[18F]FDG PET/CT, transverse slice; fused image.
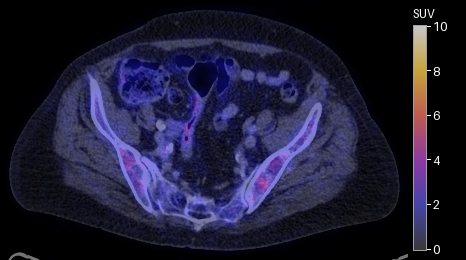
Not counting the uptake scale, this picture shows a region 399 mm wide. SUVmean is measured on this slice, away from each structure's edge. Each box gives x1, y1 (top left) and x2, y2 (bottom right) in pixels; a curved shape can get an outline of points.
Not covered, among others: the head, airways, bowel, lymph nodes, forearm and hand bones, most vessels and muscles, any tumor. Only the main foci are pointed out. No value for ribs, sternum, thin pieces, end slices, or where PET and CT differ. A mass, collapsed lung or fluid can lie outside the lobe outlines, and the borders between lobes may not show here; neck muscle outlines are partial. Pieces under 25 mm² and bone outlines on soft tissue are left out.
The slice passes through the pelvis.
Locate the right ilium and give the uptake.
Outline 88,76 100,89 107,121 144,160 149,174 148,196 152,212 136,199 119,164 115,146 93,121; SUVmean 2.5.
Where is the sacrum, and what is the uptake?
Outline 145,160 154,163 160,175 177,188 168,196 176,208 185,207 185,194 189,194 211,199 220,209 232,201 244,180 251,176 244,186 246,207 237,221 213,219 196,230 195,223 189,219 162,213 153,199 156,197 150,193 153,177; SUVmean 1.8.
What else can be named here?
Left iliac vein: x1=244 y1=136 x2=255 y2=147
Right iliac vein: x1=155 y1=131 x2=163 y2=142
Right gluteus maximus: outline 64,165 81,166 111,182 154,222 130,218 68,184 61,175; SUVmean 0.6
Left ilium: outline 316,103 320,103 320,116 311,141 284,166 260,204 247,212 247,186 256,169 298,133; SUVmean 2.6
Left gluteus maximus: outline 326,179 340,180 337,195 287,213 268,224 247,225 287,192; SUVmean 0.6
Left gluteus medius: outline 342,114 348,116 354,129 351,167 340,173 310,176 282,187 285,177 293,169 333,141; SUVmean 0.8
Right iliopsoas: x1=102 y1=89 x2=154 y2=142; SUVmean 1.0
Right deep back muscles: x1=170 y1=216 x2=191 y2=225
Right iliac artery: x1=156 y1=120 x2=164 y2=128
Right gluteus medius: x1=55 y1=96 x2=121 y2=178; SUVmean 0.7
Right gluteus minimus: outline 79,85 86,88 89,115 109,145 99,141 82,122 76,98; SUVmean 0.7
Left iliac artery: x1=247 y1=126 x2=254 y2=131
Left iliopsoas: x1=253 y1=91 x2=321 y2=150; SUVmean 1.0
Left gluteus minimus: outline 329,106 340,109 341,115 328,141 306,158 293,161 296,154 315,138 322,112; SUVmean 0.7